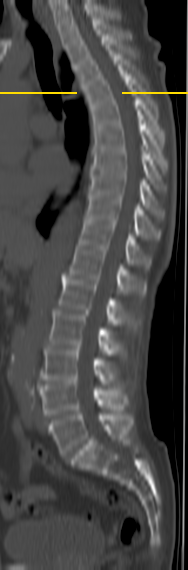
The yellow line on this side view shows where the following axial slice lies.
Level: T5.
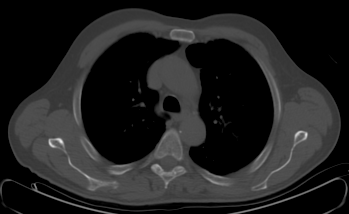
Transverse CT slice, bone window.
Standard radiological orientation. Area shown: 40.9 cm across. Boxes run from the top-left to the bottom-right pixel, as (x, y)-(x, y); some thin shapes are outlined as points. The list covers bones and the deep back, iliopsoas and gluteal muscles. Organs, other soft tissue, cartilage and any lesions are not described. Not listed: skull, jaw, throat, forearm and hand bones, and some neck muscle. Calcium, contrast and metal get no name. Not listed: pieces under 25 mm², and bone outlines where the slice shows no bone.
| Structure | Location |
|---|---|
| T5 vertebra | (155, 130)-(182, 160) and outline (153, 165) (165, 172) (170, 172) (178, 167) (182, 167) (185, 172) (171, 179) (165, 187) (163, 179) (152, 170) (151, 166) |
| part of T6 | (155, 164)-(161, 169) |
| left 3rd rib | outline (260, 64) (270, 75) (277, 90) (280, 106) (278, 119) (275, 118) (274, 114) (271, 89) |
| left 4th rib | (250, 148)-(269, 172) |
| left 5th rib | (203, 170)-(227, 185) |
| right 3rd rib | (73, 89)-(80, 124) |
| right 4th rib | (82, 139)-(97, 160) |
| right 5th rib | (111, 164)-(131, 173) |
| sternum | (170, 29)-(194, 41) |
| left scapula | outline (300, 130) (306, 132) (307, 136) (294, 146) (289, 161) (268, 178) (266, 187) (253, 189) (253, 186) (263, 181) (288, 159) (294, 134) |
| right scapula | outline (56, 137) (63, 140) (73, 165) (90, 176) (116, 180) (117, 186) (102, 185) (89, 189) (87, 179) (69, 163) (67, 155) (61, 149) (49, 145) (48, 140) |
| left deep back muscles | (172, 176)-(200, 191) |
| right deep back muscles | (135, 173)-(162, 191) |